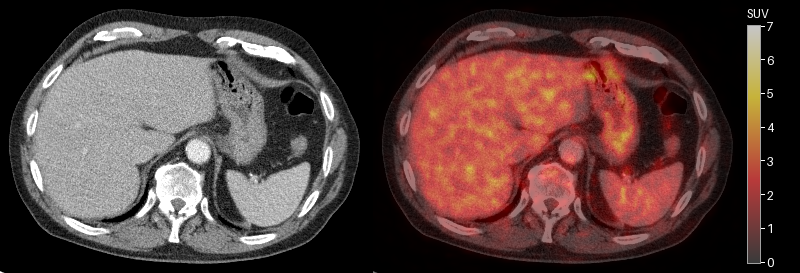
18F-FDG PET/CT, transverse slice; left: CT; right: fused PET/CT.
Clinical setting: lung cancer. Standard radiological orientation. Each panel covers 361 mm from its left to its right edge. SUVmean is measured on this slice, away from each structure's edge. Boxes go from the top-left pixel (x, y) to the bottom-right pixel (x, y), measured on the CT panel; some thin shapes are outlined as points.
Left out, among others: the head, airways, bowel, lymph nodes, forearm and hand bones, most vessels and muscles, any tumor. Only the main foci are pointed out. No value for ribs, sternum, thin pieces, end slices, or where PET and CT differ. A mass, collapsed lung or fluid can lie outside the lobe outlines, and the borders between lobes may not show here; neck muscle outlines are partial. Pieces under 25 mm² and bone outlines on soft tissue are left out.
Abdomen.
On this slice:
Liver: (35, 51) to (217, 217); SUVmean 2.7
Right lower lobe: (112, 206) to (137, 220)
Spleen: (226, 161) to (310, 225); SUVmean 2.3
Stomach: (214, 60) to (267, 165); SUVmean 2.6; in or next to it: peak SUV 5.0 in this picture
Aorta: (186, 140) to (210, 163); SUVmean 1.8
Inferior vena cava: (131, 144) to (154, 163); SUVmean 2.0
Left deep back muscles: (181, 223) to (234, 250); SUVmean 0.8
Right deep back muscles: (115, 217) to (168, 245); SUVmean 0.9
Vertebrae (parts of two levels): (155, 163) to (200, 213) and (163, 211) to (188, 242); SUVmean 2.2
Right ribs: (43, 66) to (60, 86) and (27, 112) to (37, 136) and (31, 161) to (42, 191) and (137, 192) to (156, 216) and (66, 218) to (108, 234)
Left ribs: (280, 49) to (293, 62) and (321, 94) to (333, 120) and (323, 147) to (331, 176) and (298, 192) to (317, 216) and (200, 199) to (211, 218) and (240, 234) to (274, 243)